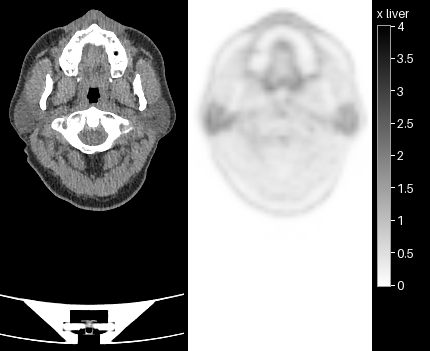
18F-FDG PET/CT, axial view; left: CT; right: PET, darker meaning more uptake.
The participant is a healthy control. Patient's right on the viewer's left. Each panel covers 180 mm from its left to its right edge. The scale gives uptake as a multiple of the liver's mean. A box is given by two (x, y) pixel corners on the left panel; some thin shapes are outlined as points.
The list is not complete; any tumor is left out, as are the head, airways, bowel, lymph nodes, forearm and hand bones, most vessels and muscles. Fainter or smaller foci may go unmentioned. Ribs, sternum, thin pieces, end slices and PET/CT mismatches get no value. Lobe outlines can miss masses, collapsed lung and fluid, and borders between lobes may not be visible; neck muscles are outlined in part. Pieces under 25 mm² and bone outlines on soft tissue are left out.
Level of the upper cervical spine.
| Structure | Location | Uptake |
|---|---|---|
| cervical vertebrae (parts of two levels) | outline (91, 107) (126, 119) (132, 128) (124, 131) (125, 126) (121, 123) (118, 126) (120, 134) (110, 141) (109, 148) (84, 152) (76, 148) (63, 132) (51, 126) (54, 119) (63, 118) (61, 128) (66, 130) (71, 113) and (87, 115)-(98, 126) | mean uptake 0.5 times the liver's |
Focal uptake at the level of the upper neck, far right of the midline, at (18, 111)-(42, 131): peak uptake 1.8 times the liver's mean. Focal uptake at the level of the upper neck, right of the midline, in front of the spine, at (75, 79)-(86, 90): peak uptake 1.7 times the liver's mean. A focus of increased uptake lies at the level of the upper neck, left of the midline, in front of the spine, at (101, 76)-(115, 89); peak uptake 1.6 times the liver's mean.